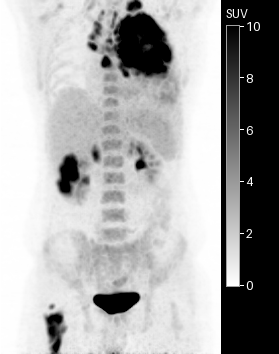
MIP of an FDG PET scan, anterior view, shoulders to thighs, in inverted gray scale.
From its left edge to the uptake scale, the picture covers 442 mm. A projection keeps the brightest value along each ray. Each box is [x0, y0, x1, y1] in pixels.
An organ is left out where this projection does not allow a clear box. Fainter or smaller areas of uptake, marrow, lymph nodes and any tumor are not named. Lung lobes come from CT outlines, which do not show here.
Visible uptake, head to foot:
Spleen: [124, 100, 178, 162]; projected value about SUV 2.8
Left kidney: [118, 128, 166, 191]; peak over SUV 10, where the scale ends
Right kidney: [57, 145, 100, 206]; peak over SUV 10, where the scale ends
Urinary bladder: [91, 290, 141, 317]; peak over SUV 10, where the scale ends
An area of increased uptake lies in the chest, covering [86, 0, 179, 102]; peak over SUV 10, where the scale ends. Increased uptake over the right femur covers [44, 311, 66, 353] (peak over SUV 10, where the scale ends). There is a focus of increased uptake over the inferior vena cava (peak over SUV 10, where the scale ends), at [90, 144, 101, 162]. A focus of increased uptake lies over the right femur, at [48, 304, 54, 309]; peak SUV 6.4 in this picture.